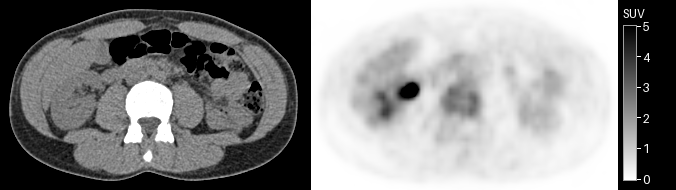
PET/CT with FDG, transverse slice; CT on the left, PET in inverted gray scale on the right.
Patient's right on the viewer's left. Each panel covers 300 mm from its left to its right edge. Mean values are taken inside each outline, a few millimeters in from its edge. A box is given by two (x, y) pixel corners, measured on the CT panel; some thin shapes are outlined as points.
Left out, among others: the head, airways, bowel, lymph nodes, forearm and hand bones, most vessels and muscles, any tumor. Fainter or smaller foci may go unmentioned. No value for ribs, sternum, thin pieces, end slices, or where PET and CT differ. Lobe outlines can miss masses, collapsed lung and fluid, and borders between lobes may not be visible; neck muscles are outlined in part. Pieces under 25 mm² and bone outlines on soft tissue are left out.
The slice passes through the abdomen.
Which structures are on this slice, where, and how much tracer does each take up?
[{"structure": "gallbladder", "location": "(98, 42)-(106, 57)"}, {"structure": "right kidney", "location": "(51, 72)-(100, 128)", "uptake": "mean SUV 2.3, above the liver"}, {"structure": "liver", "location": "(42, 39)-(98, 103)", "uptake": "mean SUV 1.5"}, {"structure": "IVC", "location": "(127, 70)-(146, 81)"}, {"structure": "left paraspinal muscles", "location": "(156, 136)-(218, 169)", "uptake": "mean SUV 0.5"}, {"structure": "right paraspinal muscles", "location": "(78, 138)-(143, 171)", "uptake": "mean SUV 0.5"}, {"structure": "left psoas muscle", "location": "(173, 86)-(201, 126)", "uptake": "mean SUV 0.4"}, {"structure": "right psoas muscle", "location": "(96, 86)-(126, 126)", "uptake": "mean SUV 0.7"}, {"structure": "vertebrae (parts of two levels)", "location": "(123, 81)-(173, 142) and (133, 131)-(141, 142) and (156, 131)-(165, 140) and (145, 154)-(150, 159)", "uptake": "mean SUV 2.4"}]
Increased uptake in or close to the right kidney lies at (87, 82)-(107, 98); peak above the display maximum of SUV 5.